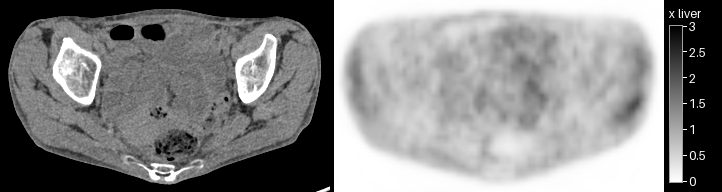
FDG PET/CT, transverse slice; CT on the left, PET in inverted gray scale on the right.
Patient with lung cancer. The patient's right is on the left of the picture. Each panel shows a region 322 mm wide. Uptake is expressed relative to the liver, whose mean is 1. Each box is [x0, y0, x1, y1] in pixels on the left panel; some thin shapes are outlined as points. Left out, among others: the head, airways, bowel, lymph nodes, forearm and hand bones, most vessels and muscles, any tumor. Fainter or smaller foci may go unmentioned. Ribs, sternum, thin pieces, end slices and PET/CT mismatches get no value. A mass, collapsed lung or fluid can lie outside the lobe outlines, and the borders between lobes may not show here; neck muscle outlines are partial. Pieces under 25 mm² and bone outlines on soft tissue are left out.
Pelvic level.
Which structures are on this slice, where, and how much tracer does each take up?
Left external iliac artery: [228, 32, 235, 42]. Right external iliac artery at [97, 30, 105, 38]. The left external iliac vein is at [217, 39, 229, 53]. Right external iliac vein at [102, 38, 109, 51]. Left gluteus maximus, outline 299,106 304,106 304,111 301,122 292,133 232,159 217,159 217,149, mean uptake 0.9 times the liver's. The right gluteus maximus is at outline 22,103 80,134 110,144 129,167 42,139 29,126, mean uptake 0.8 times the liver's. Left gluteus medius outline 302,46 310,47 315,54 306,102 276,116 257,119 254,112 286,89 296,76 297,52: mean uptake 1.2 times the liver's. The right gluteus medius is at [14, 44, 56, 114] and [63, 114, 73, 120], mean uptake 1.2 times the liver's. The left gluteus minimus is at outline 288,41 296,47 289,77 269,99 262,100 262,95 279,70 283,49, mean uptake 0.9 times the liver's. The right gluteus minimus is at outline 37,43 42,44 48,70 68,100 57,99 49,93 34,73 33,52, mean uptake 0.9 times the liver's. Left iliopsoas [233, 21, 286, 56]: mean uptake 0.6 times the liver's. Right iliopsoas [54, 21, 99, 51]: mean uptake 0.7 times the liver's. Left ilium [236, 34, 276, 102]: mean uptake 0.9 times the liver's. The right ilium and acetabulum are at [53, 38, 101, 103], mean uptake 0.8 times the liver's. The sacrum is at outline 194,160 201,160 201,167 194,162 193,167 185,168 177,173 173,179 166,179 168,176 167,173 157,173 156,176 158,177 153,177 144,167 133,162 136,161 145,166 149,166 153,163 170,164 178,171 186,166 190,166.